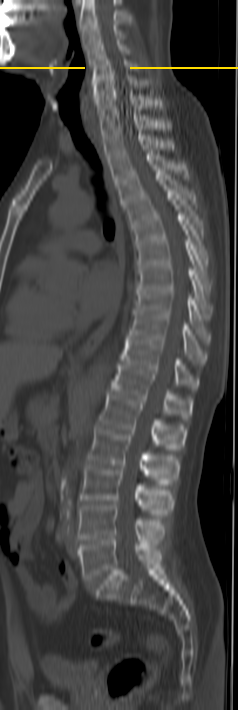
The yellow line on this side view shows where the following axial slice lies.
Level: C5.
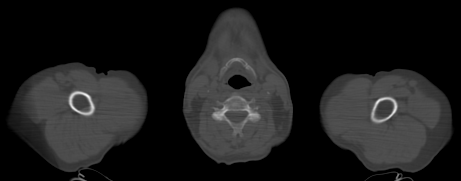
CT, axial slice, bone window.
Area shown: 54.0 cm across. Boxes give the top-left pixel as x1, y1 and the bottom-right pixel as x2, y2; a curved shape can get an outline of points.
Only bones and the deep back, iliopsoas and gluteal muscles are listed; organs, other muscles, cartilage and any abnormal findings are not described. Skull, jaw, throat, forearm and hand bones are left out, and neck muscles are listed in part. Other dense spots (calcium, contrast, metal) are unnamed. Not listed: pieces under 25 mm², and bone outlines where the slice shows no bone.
Anatomy:
- C5 vertebra: x1=212 y1=95 x2=259 y2=136
- Left humerus: x1=370 y1=96 x2=397 y2=124
- Right humerus: x1=68 y1=91 x2=94 y2=116